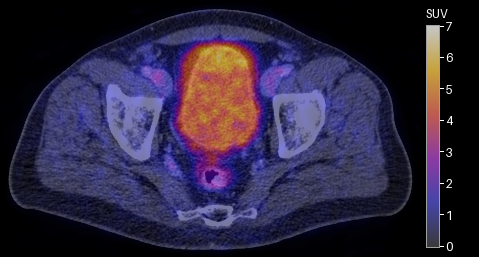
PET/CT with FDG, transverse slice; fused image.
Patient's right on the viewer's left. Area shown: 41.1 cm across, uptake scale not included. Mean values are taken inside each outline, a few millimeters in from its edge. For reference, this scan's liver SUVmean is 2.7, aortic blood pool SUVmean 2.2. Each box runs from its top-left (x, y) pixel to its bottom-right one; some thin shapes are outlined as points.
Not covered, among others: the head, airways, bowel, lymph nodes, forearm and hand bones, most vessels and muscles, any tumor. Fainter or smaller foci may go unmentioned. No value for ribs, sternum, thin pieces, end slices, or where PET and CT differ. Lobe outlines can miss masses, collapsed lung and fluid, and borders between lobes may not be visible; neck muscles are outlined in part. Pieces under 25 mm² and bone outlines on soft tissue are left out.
Pelvis.
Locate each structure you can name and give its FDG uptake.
Outlined structures:
Urinary bladder: (181, 46) to (256, 144); peak SUV 6.3 in this picture
Left external iliac or femoral artery: (280, 65) to (291, 76)
Right external iliac or femoral artery: (142, 66) to (151, 76)
Left external iliac or femoral vein: (262, 68) to (281, 96); SUVmean 2.0, below the liver
Right external iliac or femoral vein: (151, 69) to (171, 93); SUVmean 2.0, below the liver
Left gluteus maximus: (260, 154) to (382, 221); SUVmean 0.5
Right gluteus maximus: outline (46, 146) (66, 159) (93, 163) (145, 186) (170, 206) (176, 221) (160, 224) (131, 208) (48, 184) (40, 171) (41, 151); SUVmean 0.6
Left gluteus medius: (320, 91) to (376, 161); SUVmean 0.7
Right gluteus medius: (45, 94) to (91, 156); SUVmean 0.8
Left gluteus minimus: outline (342, 86) (347, 89) (347, 105) (338, 131) (330, 144) (308, 155) (309, 149) (322, 136) (335, 89); SUVmean 0.9
Right gluteus minimus: outline (86, 89) (93, 92) (100, 121) (113, 135) (120, 150) (101, 141) (81, 118) (80, 100); SUVmean 0.9
Left iliopsoas: (283, 60) to (341, 90); SUVmean 0.8
Right iliopsoas: (92, 62) to (151, 96); SUVmean 0.9
Left ilium and acetabulum: (272, 91) to (325, 158); SUVmean 0.8
Right ilium and acetabulum: (106, 85) to (162, 159); SUVmean 0.9
Sacrum: (177, 205) to (256, 225); SUVmean 0.7